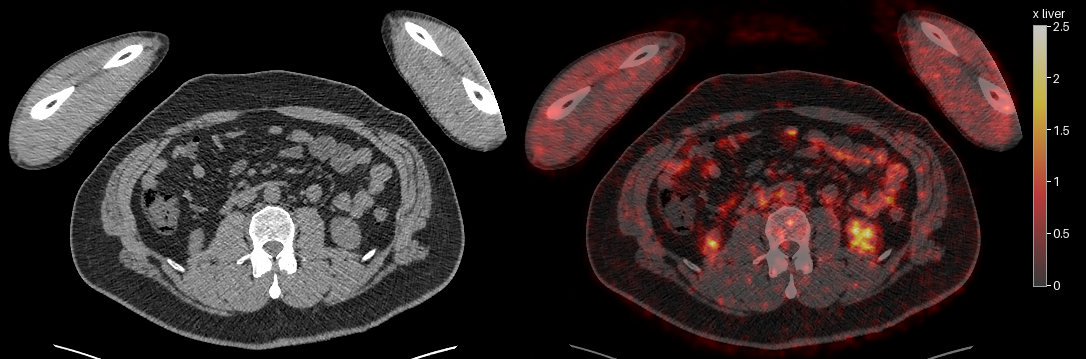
PET/CT with FDG, transverse slice; CT on the left, PET fused with CT on the right.
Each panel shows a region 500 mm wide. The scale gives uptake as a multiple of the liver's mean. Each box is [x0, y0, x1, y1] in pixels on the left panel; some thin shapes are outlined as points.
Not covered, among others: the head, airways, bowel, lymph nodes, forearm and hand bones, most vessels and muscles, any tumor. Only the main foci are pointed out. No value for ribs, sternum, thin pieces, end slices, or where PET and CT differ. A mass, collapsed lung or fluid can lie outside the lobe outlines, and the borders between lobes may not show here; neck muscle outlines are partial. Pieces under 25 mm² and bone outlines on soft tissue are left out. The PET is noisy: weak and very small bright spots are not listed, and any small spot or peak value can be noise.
Abdominal level.
On this slice:
Left kidney: [330, 217, 361, 248]; mean uptake 1.4 times the liver's
Right kidney: [187, 228, 205, 253]; mean uptake 1.2 times the liver's
Aorta: [264, 185, 280, 202]; mean uptake 0.5 times the liver's
Inferior vena cava: [238, 195, 254, 205]
Left deep back muscles: [283, 260, 356, 305]; mean uptake 0.1 times the liver's
Right deep back muscles: [191, 266, 268, 309]; mean uptake 0.1 times the liver's
Left psoas: [295, 209, 322, 251]; mean uptake 0.1 times the liver's
Right psoas: [214, 213, 247, 257]; mean uptake 0.2 times the liver's
Vertebrae (parts of two levels): [237, 207, 296, 276] and [261, 258, 271, 272] and [278, 258, 288, 271] and [269, 275, 279, 297]; mean uptake 0.5 times the liver's
Right rib: [167, 260, 183, 271]
Left rib: [363, 250, 374, 259]